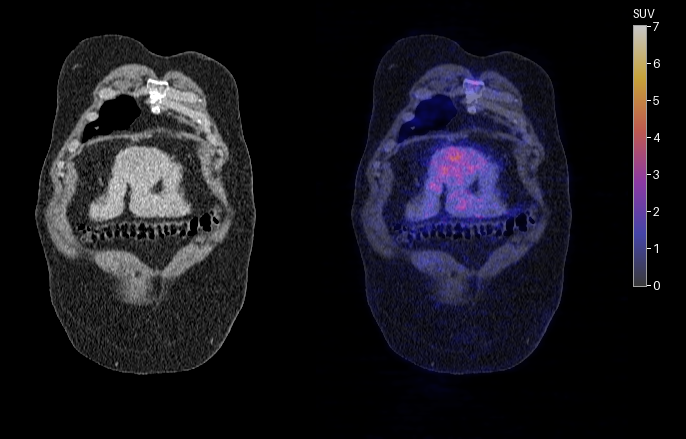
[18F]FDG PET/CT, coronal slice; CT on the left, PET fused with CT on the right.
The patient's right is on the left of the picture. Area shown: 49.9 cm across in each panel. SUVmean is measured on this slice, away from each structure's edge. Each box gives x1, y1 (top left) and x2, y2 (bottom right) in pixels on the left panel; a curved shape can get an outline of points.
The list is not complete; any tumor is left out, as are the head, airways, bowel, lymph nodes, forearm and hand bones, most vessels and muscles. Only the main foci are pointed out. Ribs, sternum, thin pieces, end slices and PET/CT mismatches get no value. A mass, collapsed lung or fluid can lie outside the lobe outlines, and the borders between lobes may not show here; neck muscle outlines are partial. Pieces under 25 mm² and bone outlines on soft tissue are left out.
The plane lies in the front part of the trunk.
The liver is at x1=89 y1=146 x2=189 y2=220, SUVmean about 2.0. Right middle lobe x1=84 y1=99 x2=139 y2=138: SUVmean about 0.6. Sternum at x1=147 y1=79 x2=167 y2=112.